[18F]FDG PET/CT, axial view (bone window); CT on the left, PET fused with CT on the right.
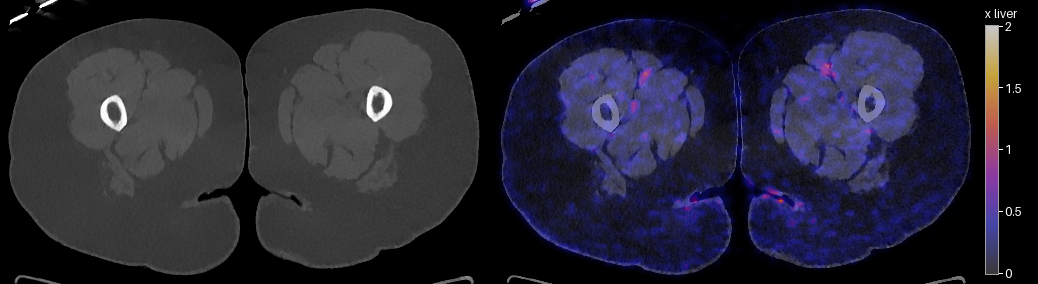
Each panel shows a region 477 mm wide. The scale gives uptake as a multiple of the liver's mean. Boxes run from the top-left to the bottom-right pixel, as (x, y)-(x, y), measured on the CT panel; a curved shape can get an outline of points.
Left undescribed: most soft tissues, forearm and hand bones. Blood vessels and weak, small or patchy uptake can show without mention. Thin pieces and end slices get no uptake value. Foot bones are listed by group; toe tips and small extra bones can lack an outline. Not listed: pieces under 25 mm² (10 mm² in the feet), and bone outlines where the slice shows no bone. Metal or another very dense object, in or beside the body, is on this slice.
Thighs.
Structures:
Left femur: (366, 83)-(393, 121); mean uptake 0.2 times the liver's
Right femur: (99, 93)-(127, 130); mean uptake 0.2 times the liver's